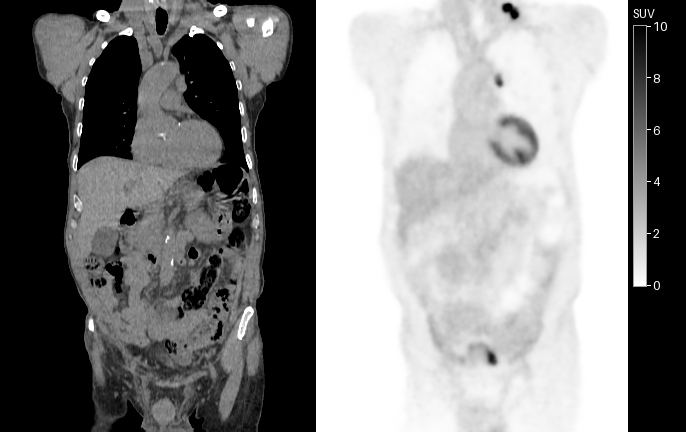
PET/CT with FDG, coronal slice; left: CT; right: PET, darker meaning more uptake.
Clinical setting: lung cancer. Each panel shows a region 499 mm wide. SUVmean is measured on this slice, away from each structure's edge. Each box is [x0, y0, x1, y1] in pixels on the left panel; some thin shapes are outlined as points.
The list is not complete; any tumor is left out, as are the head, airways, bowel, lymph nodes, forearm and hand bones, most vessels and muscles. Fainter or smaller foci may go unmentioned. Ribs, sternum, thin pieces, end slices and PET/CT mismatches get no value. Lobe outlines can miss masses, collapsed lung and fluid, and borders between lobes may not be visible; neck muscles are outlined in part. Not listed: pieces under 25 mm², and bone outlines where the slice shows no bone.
The plane lies in the middle of the trunk.
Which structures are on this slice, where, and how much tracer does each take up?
Anatomy and uptake:
Gallbladder: [91, 228, 117, 255]; mean SUV 1.2, below the liver
Liver: [77, 156, 182, 257]; mean SUV 2.4
Middle lobe of the right lung: [77, 123, 135, 166]; mean SUV 0.6, well below the liver
Upper lobe of the left lung: [172, 35, 246, 169]; mean SUV 0.4, well below the liver
Upper lobe of the right lung: [82, 37, 140, 136]; mean SUV 0.3, well below the liver
Pancreas: [136, 202, 162, 245] and [183, 190, 201, 208]; mean SUV 1.7, below the liver
Stomach with its contents: [193, 221, 223, 238] and [216, 188, 222, 199]; mean SUV 1.3, below the liver
Left lobe of the thyroid: [168, 4, 175, 24]
Right lobe of the thyroid: [144, 0, 154, 25]
Heart muscle: outline 193,118 204,119 210,123 217,130 220,137 220,155 209,166 200,166 199,168 198,166 186,164 174,154 169,145 169,140 184,155 196,162 205,162 214,155 216,142 213,133 205,125 181,124 186,119; mean SUV 4.9, well above the liver
Right atrium: [130, 121, 166, 162]; mean SUV 2.0, below the liver
Left ventricle: [169, 125, 215, 161]; mean SUV 3.2, above the liver
Right ventricle: [157, 144, 185, 166]; mean SUV 1.9, below the liver
Aorta: [139, 63, 176, 132] and [160, 228, 174, 280]; mean SUV 1.9, below the liver
Left external iliac or femoral artery: [209, 364, 215, 378]
Pulmonary artery: [160, 90, 179, 110]; mean SUV 1.9, below the liver
Left gluteus minimus: [247, 325, 249, 331]
Left iliopsoas muscle: [221, 323, 239, 373]; mean SUV 0.7
Left iliac bone: [238, 307, 252, 338]; mean SUV 1.3
Right iliac bone: [89, 320, 92, 329]
Left clavicle: [214, 5, 225, 17]; mean SUV 0.6
Right clavicle: [97, 11, 108, 22]; mean SUV 0.7
Left humerus: [262, 19, 273, 36]; mean SUV 0.8
Left scapula: [247, 19, 252, 25]
Right ribs: [119, 28, 131, 36] and [102, 42, 106, 48] and [89, 60, 93, 66] and [82, 77, 86, 85] and [79, 98, 83, 110] and [77, 123, 81, 136] and [73, 156, 76, 171] and [74, 195, 79, 204]
Left ribs: [190, 26, 202, 36] and [217, 42, 221, 48] and [229, 61, 234, 69] and [236, 81, 240, 89] and [238, 104, 243, 115] and [241, 128, 245, 141] and [246, 155, 251, 168] and [253, 188, 256, 203] and [255, 216, 257, 220]
There is a focus of increased uptake in the lower neck or upper chest, left of the midline (peak above the display maximum of SUV 10), at [185, 2, 203, 20]. Focal uptake in the chest, left of the midline, next to the upper lobe of the left lung, at [178, 74, 186, 87]: SUV up to 7.6 here.
There is also increased uptake at [169, 348, 180, 364] (SUV up to 9.2 here).